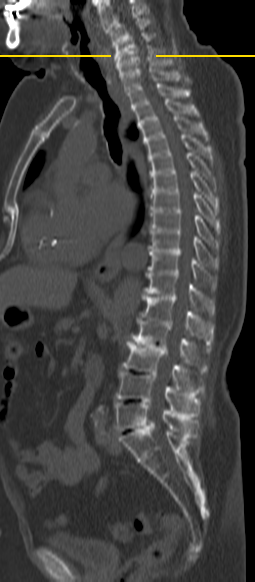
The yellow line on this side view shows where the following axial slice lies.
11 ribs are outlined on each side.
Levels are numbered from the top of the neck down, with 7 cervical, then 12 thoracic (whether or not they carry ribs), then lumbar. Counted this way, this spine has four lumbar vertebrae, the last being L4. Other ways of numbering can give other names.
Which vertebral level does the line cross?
The slice is at C5.
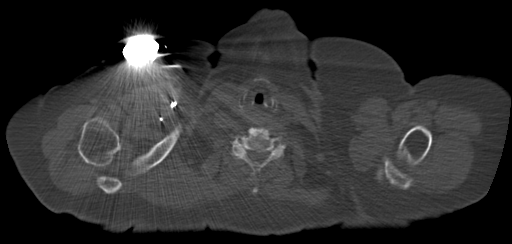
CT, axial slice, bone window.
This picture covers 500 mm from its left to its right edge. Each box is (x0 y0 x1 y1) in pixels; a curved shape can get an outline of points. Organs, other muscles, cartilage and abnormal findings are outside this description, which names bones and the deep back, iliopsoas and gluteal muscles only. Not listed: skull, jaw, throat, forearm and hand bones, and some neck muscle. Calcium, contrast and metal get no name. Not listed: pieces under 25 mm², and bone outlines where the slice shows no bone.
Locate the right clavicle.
Outline 178,123 182,126 181,131 158,163 134,175 124,170 122,162 128,155 133,158 147,152.
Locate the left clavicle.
At (377 168 383 178).
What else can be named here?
Right scapula: (96 175 121 193) and (116 152 129 167) and (135 131 141 138)
Right humerus: (78 116 121 167)
Left humerus: (397 125 431 166)
Left scapula: (384 158 411 188)
Right deep back muscles (part): (221 163 245 185)
C5 vertebra: (236 128 284 174)
Part of C6: (232 140 246 154)
Left deep back muscles (part): (264 163 285 186)